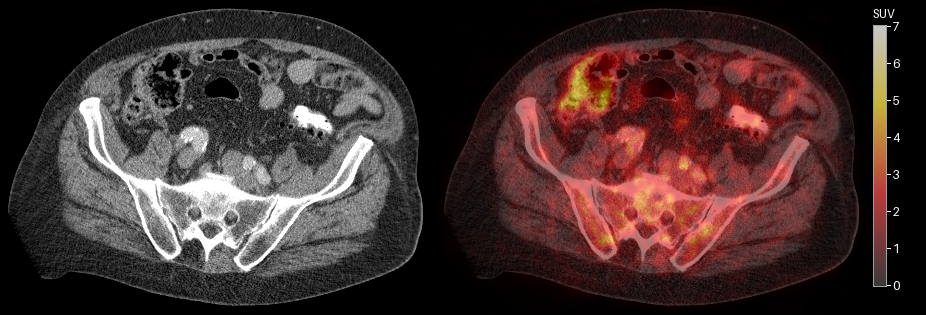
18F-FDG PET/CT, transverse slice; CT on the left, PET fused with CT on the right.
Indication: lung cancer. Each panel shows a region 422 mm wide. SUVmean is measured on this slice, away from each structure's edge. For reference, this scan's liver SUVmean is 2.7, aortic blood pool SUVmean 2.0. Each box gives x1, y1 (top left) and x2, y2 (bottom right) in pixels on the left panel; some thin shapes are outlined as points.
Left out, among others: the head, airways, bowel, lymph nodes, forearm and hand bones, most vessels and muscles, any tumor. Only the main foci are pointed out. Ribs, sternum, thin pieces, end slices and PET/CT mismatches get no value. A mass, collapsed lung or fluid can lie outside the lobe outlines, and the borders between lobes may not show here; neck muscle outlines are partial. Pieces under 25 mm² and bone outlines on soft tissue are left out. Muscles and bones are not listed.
Pelvis.
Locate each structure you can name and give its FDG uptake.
Anatomy and uptake:
Left iliac artery: x1=255 y1=166 x2=270 y2=184 and x1=245 y1=158 x2=254 y2=165
Right iliac artery: x1=175 y1=128 x2=207 y2=148; SUVmean about 2.7, similar to the liver
Left iliac vein: x1=223 y1=151 x2=259 y2=188; SUVmean about 2.3, similar to the liver
Right iliac vein: x1=178 y1=149 x2=193 y2=168; SUVmean about 1.8, below the liver
There is increased uptake outside the named organs at x1=124 y1=66 x2=151 y2=108 and x1=161 y1=89 x2=173 y2=108 (brightest of these: peak SUV 5.5 in this picture).